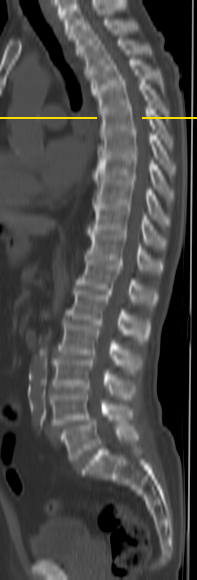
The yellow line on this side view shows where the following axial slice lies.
The line crosses the T6 vertebral body.
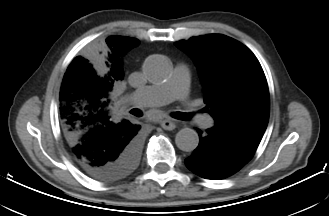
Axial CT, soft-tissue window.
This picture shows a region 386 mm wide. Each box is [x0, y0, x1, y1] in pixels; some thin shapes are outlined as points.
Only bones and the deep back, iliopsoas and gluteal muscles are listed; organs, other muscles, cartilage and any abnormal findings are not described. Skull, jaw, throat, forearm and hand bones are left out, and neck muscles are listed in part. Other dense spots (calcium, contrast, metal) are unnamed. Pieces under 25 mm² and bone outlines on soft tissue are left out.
| Structure | Location |
|---|---|
| T6 vertebra | [148, 136, 175, 166] and [138, 170, 188, 185] |
| left 4th rib | outline 247,44 250,44 265,62 270,73 273,93 270,92 261,63 |
| left 5th rib | [256, 126, 271, 158] |
| left 6th rib | [201, 180, 231, 188] |
| right 4th rib | outline 96,34 98,34 85,43 66,65 63,65 66,57 77,44 83,39 |
| right 5th rib | [51, 102, 59, 138] |
| right 6th rib | outline 70,165 87,178 100,183 105,189 92,189 82,184 73,175 |
| sternum | [149, 28, 174, 40] |
| left scapula | outline 291,133 296,133 298,135 297,138 293,142 287,143 281,147 273,163 259,172 249,174 253,170 259,170 266,167 275,158 281,144 |
| right scapula | outline 28,123 39,130 40,143 43,150 53,160 63,164 65,168 56,165 43,152 38,139 29,132 27,128 |
| left deep back muscles | [166, 182, 192, 196] |
| right deep back muscles | [130, 181, 157, 195] |